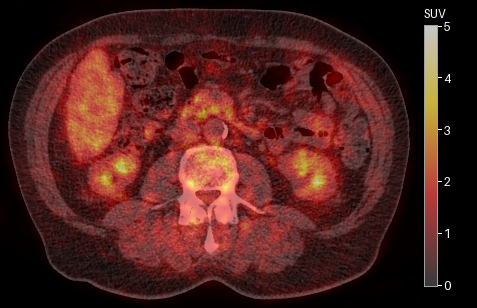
18F-FDG PET/CT, axial view; PET fused with CT.
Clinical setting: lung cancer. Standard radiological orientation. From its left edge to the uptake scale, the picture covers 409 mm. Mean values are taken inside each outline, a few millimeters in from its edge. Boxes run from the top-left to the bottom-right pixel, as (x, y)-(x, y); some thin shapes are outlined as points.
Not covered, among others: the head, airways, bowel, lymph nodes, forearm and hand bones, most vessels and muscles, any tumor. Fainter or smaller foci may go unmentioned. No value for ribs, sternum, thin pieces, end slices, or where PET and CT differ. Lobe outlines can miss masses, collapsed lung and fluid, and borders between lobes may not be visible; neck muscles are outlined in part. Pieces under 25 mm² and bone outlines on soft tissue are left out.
Abdomen.
Outlined structures:
- Left kidney: (278, 149)-(335, 198); mean SUV 2.4
- Right kidney: (88, 153)-(138, 195); mean SUV 2.5
- Liver: (67, 50)-(124, 158); mean SUV 2.2
- Pancreas: (198, 90)-(214, 100)
- Aorta: (204, 118)-(228, 141); mean SUV 1.3
- IVC: (172, 118)-(200, 141); mean SUV 1.5
- Left paraspinal muscles: (219, 215)-(297, 269); mean SUV 1.1
- Right paraspinal muscles: (122, 215)-(203, 268); mean SUV 1.3
- Left psoas muscle: (236, 155)-(271, 201); mean SUV 1.1
- Right psoas muscle: (141, 153)-(177, 200); mean SUV 1.0
- Vertebrae (parts of two levels): (176, 146)-(263, 223) and (190, 206)-(204, 223) and (215, 206)-(226, 222) and (205, 232)-(215, 251); mean SUV 2.3
Increased uptake in or close to the left kidney lies at (314, 178)-(320, 184); SUV up to 4.8 here.